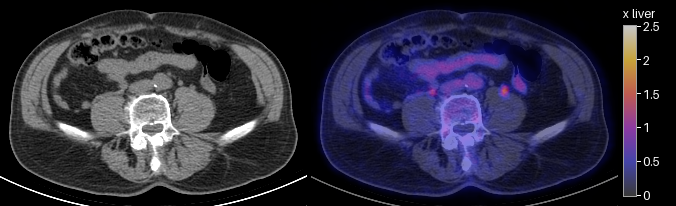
[18F]FDG PET/CT, axial view; left: CT; right: fused PET/CT.
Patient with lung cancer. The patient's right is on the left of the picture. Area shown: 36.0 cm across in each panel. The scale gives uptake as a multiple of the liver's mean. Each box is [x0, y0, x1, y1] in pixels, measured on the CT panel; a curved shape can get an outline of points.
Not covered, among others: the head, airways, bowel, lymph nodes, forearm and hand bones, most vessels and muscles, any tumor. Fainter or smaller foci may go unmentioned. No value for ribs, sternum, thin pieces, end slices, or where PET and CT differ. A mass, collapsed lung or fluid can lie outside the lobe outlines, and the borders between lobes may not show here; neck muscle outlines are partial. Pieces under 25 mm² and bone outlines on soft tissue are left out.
Lower abdomen, at the iliac crests.
| Structure | Location | Uptake |
|---|---|---|
| aorta | [153, 73, 166, 86] | - |
| left common iliac artery | [165, 80, 171, 87] | - |
| inferior vena cava | [130, 80, 151, 90] | - |
| left deep back muscles | [162, 139, 210, 177] | mean uptake 0.3 times the liver's |
| right deep back muscles | [103, 148, 149, 180] | mean uptake 0.3 times the liver's |
| left psoas | [175, 88, 211, 130] | mean uptake 0.3 times the liver's |
| right psoas | [91, 94, 124, 133] | mean uptake 0.3 times the liver's |
| left ilium | [222, 122, 254, 140] | - |
| right ilium | [59, 124, 87, 137] | - |
| vertebrae (parts of two levels) | [119, 94, 180, 147] and [136, 137, 145, 148] and [153, 137, 162, 145] and [151, 159, 158, 169] | mean uptake 0.6 times the liver's |